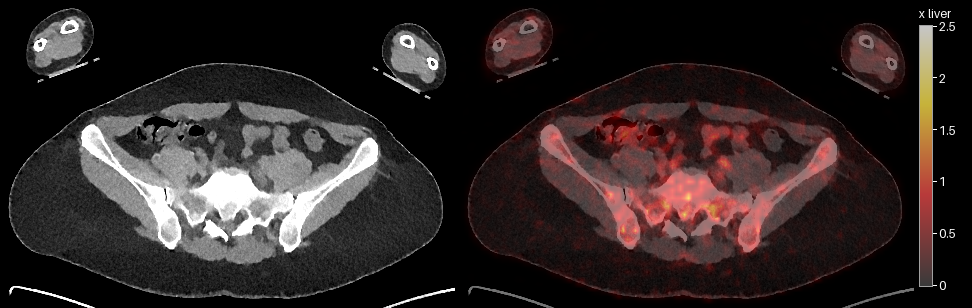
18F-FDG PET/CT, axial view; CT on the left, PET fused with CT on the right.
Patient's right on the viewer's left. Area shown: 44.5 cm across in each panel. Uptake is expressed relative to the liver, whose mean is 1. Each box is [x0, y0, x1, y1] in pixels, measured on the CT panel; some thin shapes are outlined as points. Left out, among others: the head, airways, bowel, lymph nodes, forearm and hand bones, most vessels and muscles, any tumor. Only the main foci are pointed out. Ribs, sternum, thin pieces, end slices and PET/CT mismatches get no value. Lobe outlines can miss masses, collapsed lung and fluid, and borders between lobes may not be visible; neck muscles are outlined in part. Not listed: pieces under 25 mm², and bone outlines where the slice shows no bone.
The slice passes through the pelvis.
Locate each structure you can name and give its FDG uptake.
Outlined structures:
- Left iliac artery: [259, 156, 269, 166]
- Right iliac artery: [196, 150, 206, 161]
- Left iliac vein: [253, 167, 266, 180]
- Right iliac vein: [196, 161, 206, 174]
- Left deep back muscles: [232, 233, 275, 261]; mean uptake 0.2 times the liver's
- Right deep back muscles: [182, 232, 221, 258]; mean uptake 0.1 times the liver's
- Right gluteus maximus: [135, 227, 152, 238]
- Left gluteus medius: outline 367,168 374,170 371,183 318,231 305,234 305,222 316,207 339,185; mean uptake 0.2 times the liver's
- Right gluteus medius: outline 82,153 106,165 134,188 154,215 155,223 152,226 142,223 99,189 82,170; mean uptake 0.2 times the liver's
- Left iliopsoas: [264, 148, 355, 190]; mean uptake 0.2 times the liver's
- Right iliopsoas: [111, 144, 195, 184]; mean uptake 0.2 times the liver's
- Left ilium: outline 366,137 376,140 376,160 335,186 313,206 302,221 299,245 286,252 279,242 279,227 291,211 297,195 319,189 338,177 352,162; mean uptake 0.6 times the liver's
- Right ilium: outline 88,123 99,127 113,156 128,172 143,183 164,189 166,205 175,213 181,230 175,248 167,248 157,237 156,216 142,193 113,166 85,148 80,134; mean uptake 0.6 times the liver's
- Sacrum: [167, 170, 291, 237] and [205, 223, 227, 242]; mean uptake 0.8 times the liver's